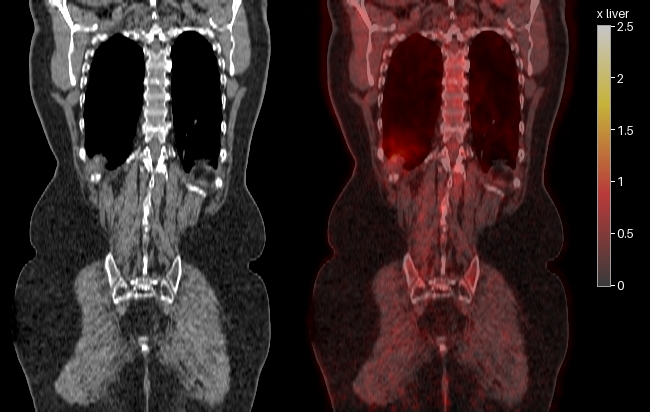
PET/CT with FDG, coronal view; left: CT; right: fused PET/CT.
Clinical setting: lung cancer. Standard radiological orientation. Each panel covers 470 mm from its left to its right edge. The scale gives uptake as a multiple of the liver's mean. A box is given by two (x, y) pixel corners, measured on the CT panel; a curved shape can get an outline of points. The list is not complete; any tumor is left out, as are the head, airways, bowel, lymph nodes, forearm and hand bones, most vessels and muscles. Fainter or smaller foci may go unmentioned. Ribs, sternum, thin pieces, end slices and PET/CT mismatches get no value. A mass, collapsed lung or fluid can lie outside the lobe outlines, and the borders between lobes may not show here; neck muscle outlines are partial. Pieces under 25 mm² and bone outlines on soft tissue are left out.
The plane lies in the back part of the trunk.
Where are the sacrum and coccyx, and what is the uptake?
At (113, 278)-(156, 302) and (160, 281)-(172, 302) and (142, 343)-(147, 352) and (143, 268)-(145, 274); about 0.4 x liver.
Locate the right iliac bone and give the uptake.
At (105, 253)-(119, 283); about 0.6 x liver.
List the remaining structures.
Right ribs: (124, 31)-(136, 40) and (92, 34)-(104, 43) and (143, 47)-(147, 55) and (86, 50)-(93, 58) and (83, 66)-(88, 71) and (80, 78)-(85, 86) and (80, 94)-(83, 108) and (80, 119)-(83, 130) and (80, 150)-(84, 158) and (127, 153)-(136, 161) and (91, 175)-(99, 180)
Left scapula: outline (233, 0) (240, 0) (240, 5) (231, 28) (234, 46) (231, 56) (233, 71) (230, 74) (230, 50) (233, 44) (229, 28) (227, 27) (226, 30) (213, 30) (210, 19) (217, 28) (224, 28) (225, 25) (228, 25) (233, 18)
Vertebrae (parts of 15 levels): (150, 0)-(155, 5) and (152, 12)-(156, 18) and (150, 25)-(161, 36) and (159, 28)-(173, 40) and (136, 31)-(152, 43) and (146, 50)-(167, 65) and (146, 66)-(166, 80) and (146, 81)-(167, 96) and (145, 97)-(167, 111) and (144, 112)-(166, 127) and (145, 128)-(164, 143) and (138, 147)-(152, 171) and (156, 147)-(166, 171) and (140, 165)-(142, 171) and (163, 169)-(166, 177) and (149, 175)-(153, 186) and (143, 190)-(150, 208) and (143, 209)-(147, 224) and (143, 256)-(146, 264); about 0.7 x liver
Right scapula: outline (50, 0) (65, 0) (69, 18) (74, 25) (83, 25) (84, 28) (92, 28) (93, 25) (96, 25) (95, 30) (75, 30) (72, 34) (70, 61) (74, 83) (71, 83) (69, 74) (71, 28) (62, 15) (61, 9) (57, 5) (53, 5)
Left ribs: (173, 28)-(181, 36) and (184, 28)-(213, 36) and (167, 44)-(169, 55) and (214, 44)-(220, 52) and (219, 59)-(224, 68) and (221, 75)-(225, 83) and (222, 94)-(224, 108) and (222, 122)-(225, 133) and (221, 150)-(225, 161) and (169, 150)-(174, 155) and (216, 178)-(221, 186) and (187, 184)-(198, 193)
Lower lobe of the right lung: (84, 53)-(143, 164); about 0.3 x liver
Lower lobe of the left lung: (171, 53)-(221, 171); about 0.3 x liver
Left iliac bone: (167, 256)-(180, 292); about 0.6 x liver
Upper lobe of the right lung: (91, 34)-(142, 68); about 0.3 x liver
Right gluteus maximus: (60, 262)-(125, 402); about 0.3 x liver
Right paraspinal muscles: (100, 165)-(147, 280) and (130, 6)-(151, 30); about 0.4 x liver
Left paraspinal muscles: (150, 178)-(198, 277) and (158, 6)-(177, 30); about 0.3 x liver
Left gluteus maximus: (161, 265)-(227, 399); about 0.3 x liver
Upper lobe of the left lung: (171, 31)-(218, 77); about 0.3 x liver